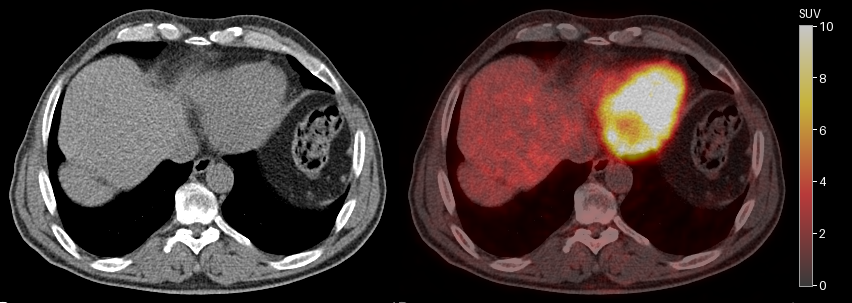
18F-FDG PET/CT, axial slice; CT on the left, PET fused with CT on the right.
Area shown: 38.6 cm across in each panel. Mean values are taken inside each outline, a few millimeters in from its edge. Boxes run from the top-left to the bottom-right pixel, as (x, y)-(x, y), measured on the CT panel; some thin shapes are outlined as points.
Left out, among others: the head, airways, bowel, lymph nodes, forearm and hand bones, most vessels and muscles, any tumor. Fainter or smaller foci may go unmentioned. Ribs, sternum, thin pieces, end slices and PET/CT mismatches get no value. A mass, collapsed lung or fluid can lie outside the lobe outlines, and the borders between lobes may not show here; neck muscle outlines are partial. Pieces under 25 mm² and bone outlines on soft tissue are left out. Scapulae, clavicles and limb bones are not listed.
Lower chest and upper abdomen.
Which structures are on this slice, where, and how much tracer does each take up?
The liver is at (58, 57)-(186, 204), mean SUV 2.4. Lower lobe of the left lung, (223, 165)-(346, 255) and (314, 85)-(330, 90), mean SUV 0.6. Lower lobe of the right lung, outline (58, 100) (59, 100) (59, 104) (52, 120) (55, 126) (55, 130) (53, 135) (53, 141) (56, 145) (55, 160) (50, 169) (52, 174) (53, 188) (56, 193) (60, 195) (64, 201) (72, 207) (76, 203) (78, 205) (80, 205) (81, 206) (81, 211) (83, 213) (101, 212) (105, 214) (108, 211) (109, 206) (115, 206) (116, 205) (115, 199) (121, 193) (123, 193) (125, 195) (135, 194) (144, 182) (147, 181) (152, 182) (154, 181) (155, 179) (159, 178) (163, 174) (164, 170) (167, 170) (171, 168) (180, 170) (184, 165) (185, 166) (186, 178) (185, 181) (181, 182) (179, 186) (176, 188) (176, 190) (174, 191) (173, 209) (171, 210) (171, 213) (169, 214) (168, 218) (157, 229) (155, 229) (153, 232) (150, 233) (143, 240) (142, 243) (139, 246) (135, 247) (133, 250) (130, 250) (129, 252) (123, 253) (122, 255) (115, 255) (114, 256) (95, 255) (94, 253) (89, 252) (88, 250) (84, 249) (83, 247) (81, 247) (70, 236) (70, 234) (67, 232) (66, 228) (64, 227) (63, 219) (61, 218) (60, 210) (58, 209) (57, 199) (55, 198) (55, 193) (53, 192) (52, 179) (50, 178) (50, 173) (49, 172) (49, 157) (47, 156) (47, 154) (49, 153) (50, 127) (52, 126) (53, 113) (55, 112) (55, 108) (57, 107), mean SUV 0.6. The middle lobe of the right lung is at (110, 42)-(163, 54). Upper lobe of the left lung: outline (289, 56) (294, 57) (312, 76) (320, 80) (323, 86) (304, 86) (301, 74) (292, 65). Heart muscle (204, 65)-(288, 152): mean SUV 8.9. Left ventricle at (254, 77)-(277, 110) and (230, 117)-(249, 133). Right ventricle (189, 62)-(265, 115): mean SUV 7.2. The aorta is at (206, 163)-(234, 193), mean SUV 1.0. IVC, (166, 131)-(197, 162), mean SUV 1.6. The left paraspinal muscles are at (201, 244)-(256, 278), mean SUV 0.9. Right paraspinal muscles, (137, 245)-(191, 276), mean SUV 0.8. The vertebrae (parts of two levels) are at (175, 194)-(217, 224) and (204, 228)-(217, 233) and (180, 230)-(189, 233) and (164, 233)-(217, 252). The right ribs are at (43, 88)-(59, 142) and (40, 174)-(56, 215) and (53, 227)-(79, 258) and (93, 259)-(131, 270). Left ribs at (311, 65)-(340, 90) and (354, 133)-(363, 176) and (335, 200)-(354, 232) and (215, 216)-(250, 246) and (270, 251)-(319, 269).